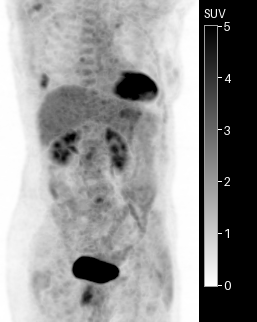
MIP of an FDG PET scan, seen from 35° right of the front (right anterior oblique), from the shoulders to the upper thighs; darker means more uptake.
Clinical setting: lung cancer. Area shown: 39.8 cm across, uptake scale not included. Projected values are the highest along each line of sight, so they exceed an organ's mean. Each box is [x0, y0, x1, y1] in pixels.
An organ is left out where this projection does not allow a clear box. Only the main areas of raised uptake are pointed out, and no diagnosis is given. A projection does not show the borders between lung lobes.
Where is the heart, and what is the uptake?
At [89, 63, 159, 106]; peak over SUV 5, where the scale ends.
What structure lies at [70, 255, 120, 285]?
Urinary bladder, peak over SUV 5, where the scale ends.
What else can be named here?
Liver: [37, 85, 149, 147]; projected value about SUV 2.8
Left kidney: [100, 122, 133, 175]; peak SUV 4.9 in this picture
Right kidney: [46, 125, 85, 171]; peak over SUV 5, where the scale ends
There is a focus of increased uptake in the chest, right of the midline (peak SUV 4.0 in this picture), at [41, 79, 46, 87].
Further areas of uptake project over the abdomen or pelvis at [82, 291, 93, 301]; peak SUV 4.6 in this picture.